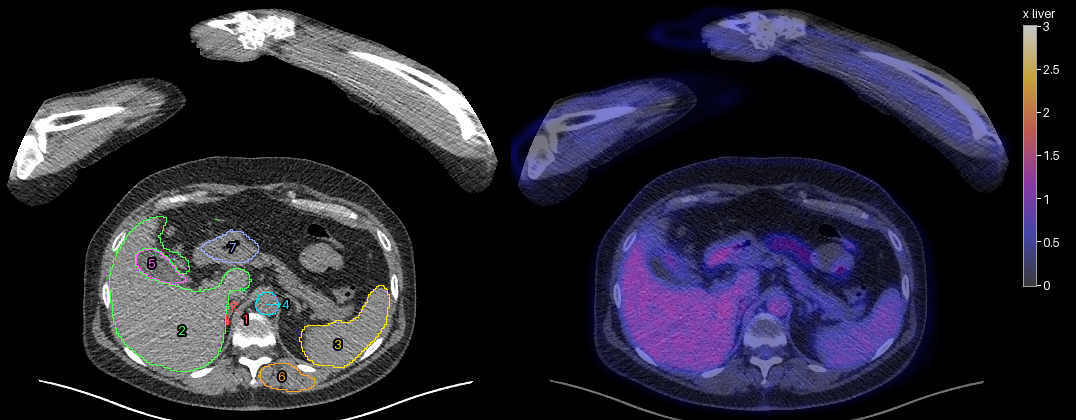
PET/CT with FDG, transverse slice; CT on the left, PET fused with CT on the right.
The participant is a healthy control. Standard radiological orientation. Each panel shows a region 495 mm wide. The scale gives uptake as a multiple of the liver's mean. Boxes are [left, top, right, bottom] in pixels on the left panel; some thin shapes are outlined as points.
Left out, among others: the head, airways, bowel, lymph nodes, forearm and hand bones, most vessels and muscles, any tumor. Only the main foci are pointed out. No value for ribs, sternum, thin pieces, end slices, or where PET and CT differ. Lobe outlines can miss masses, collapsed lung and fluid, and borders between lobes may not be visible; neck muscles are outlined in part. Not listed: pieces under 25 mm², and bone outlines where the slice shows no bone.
The slice passes through the abdomen.
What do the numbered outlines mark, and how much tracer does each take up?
1: right adrenal gland
2: liver, here 1.0 times the whole liver's mean
3: spleen, mean uptake 0.7 times the liver's
4: aorta, mean uptake 0.9 times the liver's
5: gallbladder, mean uptake 0.5 times the liver's
6: left deep back muscles, mean uptake 0.3 times the liver's
7: stomach, mean uptake 0.6 times the liver's
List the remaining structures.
Pancreas: outline 264,256 281,263 302,286 327,295 338,305 349,306 349,310 337,319 319,319 301,291 288,290 282,285 274,262 262,264; mean uptake 0.6 times the liver's
Inferior vena cava: [229, 289, 244, 301]
Portal and splenic vein: [198, 279, 218, 290] and [290, 289, 306, 302]
Right deep back muscles: [194, 364, 248, 391]; mean uptake 0.3 times the liver's
Right humerus: [17, 132, 42, 178]; mean uptake 0.2 times the liver's
Vertebrae (parts of two levels): [246, 313, 262, 319] and [234, 337, 274, 346] and [240, 357, 270, 383]
Right ribs: [112, 232, 125, 249] and [103, 284, 108, 305] and [124, 347, 143, 363] and [191, 368, 211, 377]
Left ribs: [377, 230, 390, 249] and [392, 275, 397, 297] and [361, 338, 382, 359] and [298, 365, 314, 371]